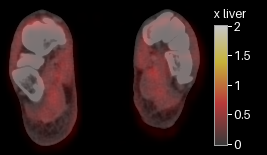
18F-FDG PET/CT, axial slice; fused image.
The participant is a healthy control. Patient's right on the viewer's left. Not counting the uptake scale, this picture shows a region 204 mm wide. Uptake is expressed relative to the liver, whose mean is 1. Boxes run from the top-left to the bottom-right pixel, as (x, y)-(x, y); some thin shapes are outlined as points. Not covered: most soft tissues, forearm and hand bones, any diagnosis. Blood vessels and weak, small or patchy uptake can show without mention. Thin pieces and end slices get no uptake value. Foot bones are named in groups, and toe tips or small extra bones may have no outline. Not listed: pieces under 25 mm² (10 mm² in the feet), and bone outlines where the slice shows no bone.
The slice passes through the ankles or feet.
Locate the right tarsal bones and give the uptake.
At (13, 17)-(65, 102); mean uptake 0.1 times the liver's.
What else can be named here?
Left tarsal bones: (143, 12)-(191, 84); mean uptake 0.1 times the liver's